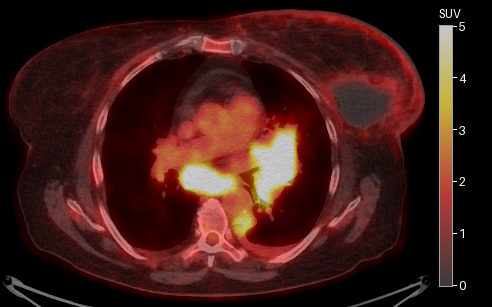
[18F]FDG PET/CT, transverse slice; PET fused with CT.
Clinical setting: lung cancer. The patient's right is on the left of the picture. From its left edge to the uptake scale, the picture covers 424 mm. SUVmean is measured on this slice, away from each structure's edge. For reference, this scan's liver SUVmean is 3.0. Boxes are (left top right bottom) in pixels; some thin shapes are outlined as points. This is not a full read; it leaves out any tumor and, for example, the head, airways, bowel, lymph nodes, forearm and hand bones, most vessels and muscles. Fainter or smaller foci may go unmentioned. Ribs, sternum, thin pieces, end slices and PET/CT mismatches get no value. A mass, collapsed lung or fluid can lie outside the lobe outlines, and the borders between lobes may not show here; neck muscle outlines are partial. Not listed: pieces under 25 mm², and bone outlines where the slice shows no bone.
The slice passes through the chest.
[{"structure": "left lower lobe", "location": "(239 184 325 253)", "uptake": "SUVmean 0.8, well below the liver"}, {"structure": "right lower lobe", "location": "(102 161 198 249)", "uptake": "SUVmean 0.6, well below the liver"}, {"structure": "right middle lobe", "location": "(102 125 168 169)", "uptake": "SUVmean 0.6, well below the liver"}, {"structure": "left upper lobe", "location": "(245 62 331 192)", "uptake": "SUVmean 0.7, well below the liver"}, {"structure": "right upper lobe", "location": "(107 56 203 129)", "uptake": "SUVmean 0.4, well below the liver"}, {"structure": "right atrium", "location": "(180 96 191 113)"}, {"structure": "aorta", "location": "(222 187 252 216) and (196 102 226 132)", "uptake": "SUVmean 2.2, below the liver"}, {"structure": "pulmonary artery", "location": "outline 236,92 254,100 257,105 254,125 247,139 235,149 161,168 160,159 167,152 194,139 217,133 227,124 and (263 183 276 197)", "uptake": "SUVmean 2.2, below the liver"}, {"structure": "left deep back muscles", "location": "(216 254 246 270)", "uptake": "SUVmean 0.8"}, {"structure": "right deep back muscles", "location": "(174 253 206 270)", "uptake": "SUVmean 1.0"}, {"structure": "left scapula", "location": "(330 199 358 225)"}, {"structure": "right scapula", "location": "(68 200 103 230)"}, {"structure": "sternum", "location": "(201 38 234 52)"}, {"structure": "vertebrae (parts of two levels)", "location": "outline 211,201 226,217 223,238 240,254 239,260 222,250 197,250 186,258 182,256 183,251 200,239 198,211 and (209 255 213 264)", "uptake": "SUVmean 1.6"}, {"structure": "right ribs", "location": "(120 55 156 89) and (96 110 106 134) and (93 154 102 187) and outline 101,208 119,235 144,259 131,255 115,239 103,218"}, {"structure": "left ribs", "location": "(294 74 319 100) and (327 121 337 144) and (329 168 338 196) and outline 315,230 307,245 292,258 283,262 267,261 292,250"}]
An area of increased uptake lies in the chest, left of the midline, next to the left upper lobe and the left lower lobe, covering (252 133 294 203); peak above SUV 5, the top of the scale. Focal uptake in the chest, near the midline, next to the right lower lobe and the aorta, at (181 165 233 193): peak above SUV 5, the top of the scale. Focal uptake in the chest, left of the midline, next to the left lower lobe and the aorta, at (238 220 249 228): peak SUV 4.4 in this picture.